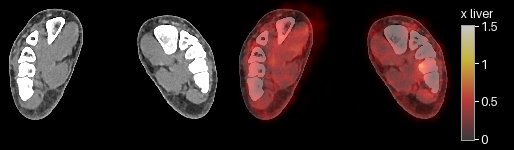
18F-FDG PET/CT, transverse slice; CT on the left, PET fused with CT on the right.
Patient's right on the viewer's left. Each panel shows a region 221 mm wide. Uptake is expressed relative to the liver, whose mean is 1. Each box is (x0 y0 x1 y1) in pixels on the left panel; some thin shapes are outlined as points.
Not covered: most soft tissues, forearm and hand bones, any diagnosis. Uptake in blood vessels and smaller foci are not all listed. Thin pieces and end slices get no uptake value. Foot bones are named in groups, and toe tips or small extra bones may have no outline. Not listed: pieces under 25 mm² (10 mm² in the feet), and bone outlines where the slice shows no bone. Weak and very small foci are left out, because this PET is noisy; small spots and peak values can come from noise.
The slice passes through the ankles or feet.
Left metatarsal bones, (153 24 209 91), mean uptake 0.2 times the liver's. Right metatarsal bones, outline 55,17 63,17 63,25 49,45 45,34 38,38 34,48 32,94 24,100 19,96 19,54 29,34 36,29 43,31 47,21, mean uptake 0.3 times the liver's.